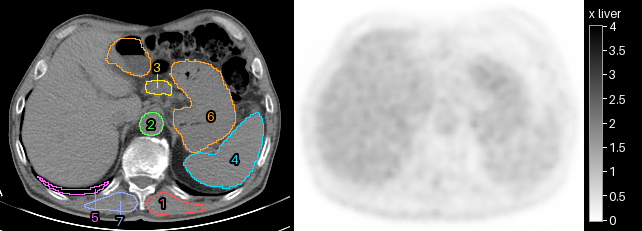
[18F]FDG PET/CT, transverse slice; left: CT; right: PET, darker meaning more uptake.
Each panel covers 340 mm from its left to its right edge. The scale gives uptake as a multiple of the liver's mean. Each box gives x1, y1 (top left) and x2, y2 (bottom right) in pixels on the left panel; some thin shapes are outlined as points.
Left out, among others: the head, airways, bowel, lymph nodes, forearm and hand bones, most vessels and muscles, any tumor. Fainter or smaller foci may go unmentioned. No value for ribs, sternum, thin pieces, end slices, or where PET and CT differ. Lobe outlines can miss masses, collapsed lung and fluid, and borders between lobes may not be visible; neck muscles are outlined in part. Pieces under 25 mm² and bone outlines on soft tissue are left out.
Level of the lung bases and upper abdomen.
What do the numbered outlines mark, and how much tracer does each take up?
1: left paraspinal muscles, about 0.3 x liver
2: aorta, about 0.8 x liver
3: pancreas, about 0.6 x liver
4: spleen, about 0.7 x liver
5: lower lobe of the right lung
6: stomach with its contents, about 0.9 x liver
7: right paraspinal muscles, about 0.3 x liver
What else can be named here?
Liver: x1=22 y1=29 x2=140 y2=186; mean uptake on this slice 1.0 times the whole liver's mean
Lower lobe of the left lung: x1=180 y1=185 x2=195 y2=194
IVC: x1=114 y1=114 x2=125 y2=125
Vertebra: x1=123 y1=148 x2=163 y2=178 and outline 129,182 140,189 149,186 153,188 153,191 144,197 142,209 140,208 139,196 129,190
Right ribs: x1=35 y1=65 x2=43 y2=77 and x1=16 y1=96 x2=23 y2=113 and x1=16 y1=142 x2=25 y2=162 and x1=102 y1=180 x2=118 y2=194 and x1=48 y1=189 x2=67 y2=199
Left ribs: x1=253 y1=70 x2=262 y2=76 and x1=266 y1=96 x2=272 y2=112 and x1=258 y1=139 x2=269 y2=165 and x1=171 y1=187 x2=188 y2=198 and x1=224 y1=189 x2=241 y2=199